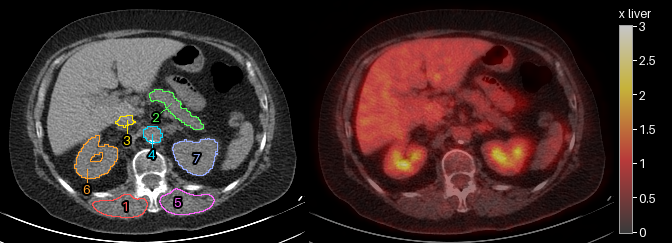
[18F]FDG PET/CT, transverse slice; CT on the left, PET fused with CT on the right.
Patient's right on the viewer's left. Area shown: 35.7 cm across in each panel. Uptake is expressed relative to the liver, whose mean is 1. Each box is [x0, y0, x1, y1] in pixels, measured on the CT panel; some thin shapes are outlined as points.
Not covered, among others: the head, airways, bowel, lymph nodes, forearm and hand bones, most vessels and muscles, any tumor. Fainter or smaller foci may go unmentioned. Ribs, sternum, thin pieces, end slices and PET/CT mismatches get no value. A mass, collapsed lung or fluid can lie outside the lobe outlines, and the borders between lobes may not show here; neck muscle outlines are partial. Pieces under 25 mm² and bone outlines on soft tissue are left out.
The slice passes through the abdomen.
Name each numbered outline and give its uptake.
1: right deep back muscles, mean uptake 0.3 times the liver's
2: pancreas, mean uptake 0.7 times the liver's
3: inferior vena cava
4: aorta, mean uptake 0.8 times the liver's
5: left deep back muscles, mean uptake 0.3 times the liver's
6: right kidney, mean uptake 1.4 times the liver's
7: left kidney, mean uptake 1.4 times the liver's
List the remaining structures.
Left adrenal gland: [165, 123, 182, 133]
Right adrenal gland: [117, 126, 126, 129]
Liver: [47, 38, 185, 155] and [131, 97, 137, 101]; mean uptake on this slice 1.1 times the whole liver's mean
Spleen: [222, 121, 253, 169]; mean uptake 0.6 times the liver's
Stomach: [170, 44, 204, 72]; mean uptake 0.5 times the liver's
Portal and splenic vein: [97, 93, 119, 102] and [165, 112, 173, 118]
Right psoas: [128, 174, 131, 179]
Vertebrae (parts of two levels): [133, 149, 169, 197] and [140, 186, 164, 211]; mean uptake 0.5 times the liver's
Right ribs: [36, 123, 40, 136] and [58, 178, 72, 192] and [94, 193, 108, 196]
Left ribs: [261, 96, 267, 107] and [261, 135, 265, 149] and [223, 180, 238, 191] and [185, 185, 200, 189]
On PET there is increased uptake at [185, 151, 196, 160], in or next to the left kidney (peak uptake 2.3 times the liver's mean). On PET there is increased uptake at [88, 160, 99, 167], in or next to the right kidney (peak uptake 2.6 times the liver's mean).